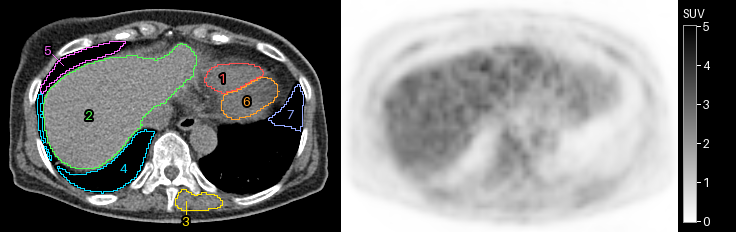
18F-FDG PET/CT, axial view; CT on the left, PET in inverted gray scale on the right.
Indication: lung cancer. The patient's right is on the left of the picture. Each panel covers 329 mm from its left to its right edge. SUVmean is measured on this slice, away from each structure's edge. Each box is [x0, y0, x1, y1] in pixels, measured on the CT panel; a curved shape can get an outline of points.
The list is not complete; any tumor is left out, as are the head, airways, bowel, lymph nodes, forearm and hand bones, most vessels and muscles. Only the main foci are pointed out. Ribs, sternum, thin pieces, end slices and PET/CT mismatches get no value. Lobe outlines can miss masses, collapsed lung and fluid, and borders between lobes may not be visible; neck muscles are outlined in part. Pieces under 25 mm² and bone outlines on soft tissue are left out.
Lower chest and upper abdomen.
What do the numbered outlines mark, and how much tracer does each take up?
1: right ventricle, SUVmean 1.8, below the liver
2: liver, SUVmean 2.5
3: left deep back muscles, SUVmean 1.2
4: right lower lobe, SUVmean 0.9, well below the liver
5: right middle lobe
6: myocardium, SUVmean 1.8, below the liver
7: left upper lobe, SUVmean 0.4, well below the liver
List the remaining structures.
Left lower lobe: [200, 118, 300, 194]; SUVmean 0.6, well below the liver
Aorta: [189, 126, 217, 154]; SUVmean 1.6, below the liver
Inferior vena cava: [141, 104, 173, 130]; SUVmean 1.6, below the liver
Right deep back muscles: [123, 191, 166, 208]; SUVmean 1.1
Vertebrae (parts of two levels): [143, 134, 199, 193] and [166, 188, 177, 207]; SUVmean 2.2
Right ribs: [58, 40, 85, 56] and [29, 80, 40, 103] and [38, 140, 56, 176] and [132, 163, 152, 188] and [89, 195, 116, 203]
Left ribs: [258, 44, 285, 60] and [300, 77, 310, 99] and [298, 131, 307, 156] and [190, 163, 214, 191] and [234, 186, 279, 203]